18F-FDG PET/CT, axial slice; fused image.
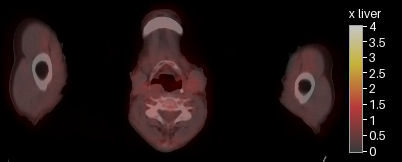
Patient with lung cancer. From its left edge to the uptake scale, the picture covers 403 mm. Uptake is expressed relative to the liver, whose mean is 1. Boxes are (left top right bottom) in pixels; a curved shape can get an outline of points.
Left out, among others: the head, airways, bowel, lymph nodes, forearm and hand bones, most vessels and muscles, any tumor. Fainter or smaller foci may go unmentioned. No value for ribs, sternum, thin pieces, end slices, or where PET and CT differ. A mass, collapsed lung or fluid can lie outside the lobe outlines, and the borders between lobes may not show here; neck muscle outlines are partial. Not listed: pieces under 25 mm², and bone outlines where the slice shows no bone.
Level of the middle cervical spine.
| Structure | Location | Uptake |
|---|---|---|
| left paraspinal muscles (part) | (176 132 180 137) | - |
| left humerus | (295 72 314 103) | about 0.2 x liver |
| right humerus | (32 52 51 89) | about 0.2 x liver |
| cervical vertebra | (146 97 191 123) | about 0.7 x liver |